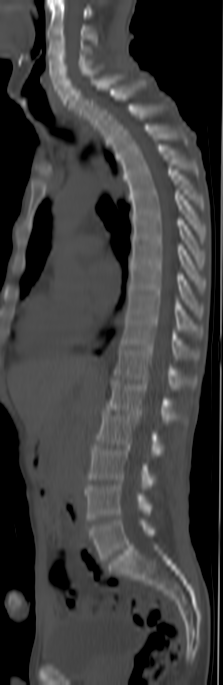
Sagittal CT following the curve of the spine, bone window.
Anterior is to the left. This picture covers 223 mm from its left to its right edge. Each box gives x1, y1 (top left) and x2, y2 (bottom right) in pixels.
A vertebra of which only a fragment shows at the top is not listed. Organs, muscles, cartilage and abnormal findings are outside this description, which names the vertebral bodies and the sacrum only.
The vertebral bodies shown are:
- C2: x1=48 y1=0 x2=63 y2=34 (cut by the top edge)
- C3: x1=49 y1=35 x2=65 y2=54
- C4: x1=49 y1=55 x2=63 y2=71
- C5: x1=52 y1=70 x2=67 y2=85
- C6: x1=60 y1=85 x2=73 y2=99
- C7: x1=68 y1=93 x2=84 y2=111
- T1: x1=85 y1=105 x2=103 y2=124
- T2: x1=100 y1=118 x2=119 y2=136
- T3: x1=112 y1=134 x2=134 y2=154
- T4: x1=120 y1=150 x2=145 y2=174
- T5: x1=126 y1=170 x2=152 y2=194
- T6: x1=131 y1=195 x2=159 y2=214
- T7: x1=133 y1=215 x2=160 y2=239
- T8: x1=131 y1=240 x2=161 y2=264
- T9: x1=130 y1=265 x2=160 y2=289
- T10: x1=127 y1=285 x2=159 y2=319
- T11: x1=122 y1=315 x2=156 y2=349
- T12: x1=116 y1=350 x2=151 y2=374
- L1: x1=109 y1=375 x2=147 y2=409
- L2: x1=97 y1=410 x2=141 y2=444
- L3: x1=89 y1=445 x2=128 y2=484
- L4: x1=86 y1=485 x2=121 y2=519
- L5: x1=90 y1=520 x2=126 y2=556
- Sacrum and coccyx: x1=108 y1=545 x2=199 y2=664